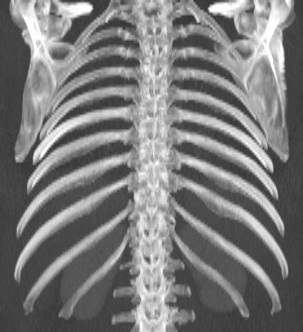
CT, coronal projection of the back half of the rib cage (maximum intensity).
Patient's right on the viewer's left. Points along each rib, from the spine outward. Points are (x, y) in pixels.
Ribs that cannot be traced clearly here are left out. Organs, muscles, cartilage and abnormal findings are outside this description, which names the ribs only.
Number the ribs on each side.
Right 1st rib: (120, 6) (103, 22)
Right 2nd rib: (122, 15) (84, 34)
Left 2nd rib: (225, 35)
Right 3rd rib: (125, 34) (105, 34) (85, 43)
Left 3rd rib: (183, 31)
Right 4th rib: (126, 53) (106, 52) (85, 60)
Left 4th rib: (185, 53) (206, 55) (225, 68)
Right 5th rib: (126, 73) (105, 72) (84, 79)
Left 5th rib: (184, 73) (205, 76) (225, 85)
Right 6th rib: (125, 90) (103, 93) (82, 100)
Left 6th rib: (183, 94) (203, 98) (223, 107)
Right 7th rib: (123, 112) (102, 115) (81, 122)
Left 7th rib: (182, 114) (202, 120) (223, 127)
Right 8th rib: (123, 135) (102, 138) (82, 146)
Left 8th rib: (181, 135) (203, 141) (224, 152)
Right 9th rib: (124, 158) (103, 166) (82, 176)
Left 9th rib: (182, 158) (203, 167) (224, 180)
Right 10th rib: (123, 181) (102, 195) (81, 207)
Left 10th rib: (182, 183) (202, 193) (222, 207)
Right 11th rib: (122, 215) (101, 232) (80, 246)
Left 11th rib: (180, 210) (201, 227) (222, 243)
Right 12th rib: (122, 247) (102, 271) (82, 289)
Left 12th rib: (180, 243) (202, 266) (223, 282)